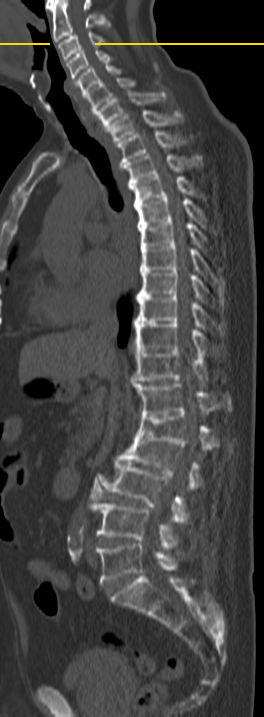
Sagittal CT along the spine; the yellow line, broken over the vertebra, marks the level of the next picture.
The slice is at C3.
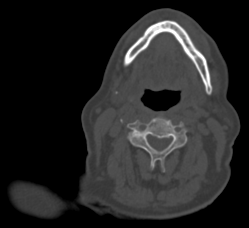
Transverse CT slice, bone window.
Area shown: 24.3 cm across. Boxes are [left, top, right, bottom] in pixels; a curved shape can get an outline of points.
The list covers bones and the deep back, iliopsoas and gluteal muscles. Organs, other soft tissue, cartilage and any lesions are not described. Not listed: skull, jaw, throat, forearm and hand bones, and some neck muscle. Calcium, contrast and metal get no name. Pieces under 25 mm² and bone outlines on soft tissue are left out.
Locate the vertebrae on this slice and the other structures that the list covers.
On this slice:
- C3 vertebra: [126, 117, 187, 172]